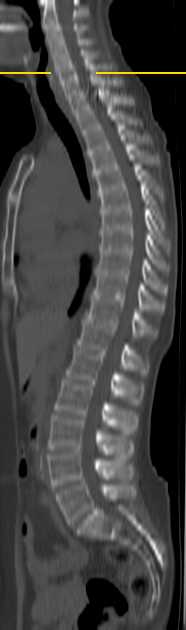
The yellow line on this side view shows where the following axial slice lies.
Level: C6.
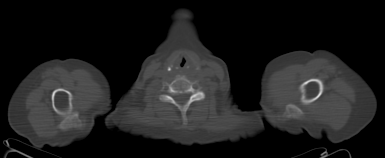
Axial CT, bone window.
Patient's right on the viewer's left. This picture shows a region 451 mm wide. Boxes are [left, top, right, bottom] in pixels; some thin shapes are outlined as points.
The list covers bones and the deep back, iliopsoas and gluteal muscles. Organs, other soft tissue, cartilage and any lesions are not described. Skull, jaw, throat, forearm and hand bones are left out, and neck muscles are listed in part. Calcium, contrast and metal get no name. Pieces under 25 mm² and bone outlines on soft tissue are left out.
C6 vertebra: outline 177,77 184,77 191,82 196,79 201,84 204,96 189,104 185,111 186,122 175,104 162,100 173,100 182,106 195,93 169,92 167,85 161,91 164,82 170,84. The part of C7 is at [159, 95, 172, 99]. Left humerus at [300, 78, 324, 103]. Right humerus at [51, 88, 73, 118]. The left scapula is at [288, 105, 301, 115]. The right scapula is at [61, 114, 76, 127]. The left deep back muscles (part) are at [189, 105, 205, 124]. Right deep back muscles (part) at [156, 106, 176, 123].